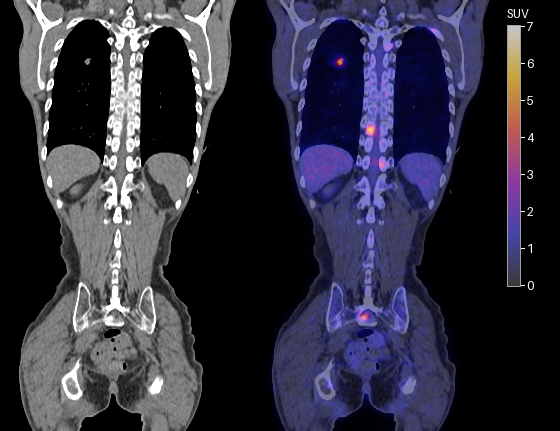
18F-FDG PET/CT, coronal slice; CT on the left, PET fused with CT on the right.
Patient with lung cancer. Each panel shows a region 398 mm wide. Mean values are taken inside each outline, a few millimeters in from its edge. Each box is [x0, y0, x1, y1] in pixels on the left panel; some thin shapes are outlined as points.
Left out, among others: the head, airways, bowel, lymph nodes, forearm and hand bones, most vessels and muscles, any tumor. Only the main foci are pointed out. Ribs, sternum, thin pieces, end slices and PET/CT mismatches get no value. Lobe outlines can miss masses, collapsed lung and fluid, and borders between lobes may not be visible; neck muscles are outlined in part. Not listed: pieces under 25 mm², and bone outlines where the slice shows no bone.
The plane lies in the back part of the trunk.
Right kidney at [70, 184, 80, 194]. The liver is at [48, 146, 99, 192], mean SUV 1.8. The lower lobe of the left lung is at [140, 54, 195, 162], mean SUV 0.6, well below the liver. Lower lobe of the right lung [46, 60, 109, 162]: mean SUV 0.6, well below the liver. Upper lobe of the left lung, [145, 28, 190, 70], mean SUV 0.5, well below the liver. Upper lobe of the right lung, [54, 21, 108, 80], mean SUV 0.6, well below the liver. The spleen is at [147, 154, 188, 200], mean SUV 1.5, below the liver. The left paraspinal muscles are at [120, 199, 158, 304] and [134, 0, 150, 23], mean SUV 0.6. The right paraspinal muscles are at [73, 206, 114, 304] and [107, 0, 125, 21], mean SUV 0.6. The left gluteus maximus is at [142, 296, 195, 421], mean SUV 0.6. Right gluteus maximus, [23, 292, 73, 423], mean SUV 0.5. Left iliac bone [139, 287, 155, 333]: mean SUV 1.3. Left ischium: [150, 377, 161, 393]. Right iliac bone [73, 283, 89, 331]: mean SUV 1.2. Right ischium, [61, 362, 81, 398], mean SUV 0.7. Sacrum [85, 298, 142, 329]: mean SUV 1.0. The left scapula is at outline 209,0 213,1 205,21 205,35 210,52 211,79 210,87 207,89 205,84 209,78 209,54 206,39 201,26 187,17 197,17 208,5, mean SUV 0.8. Right scapula outline 27,0 40,0 39,2 40,10 43,13 45,18 48,19 49,21 56,21 57,19 60,19 59,23 57,23 56,25 52,25 45,32 42,39 42,42 40,45 39,78 44,84 41,89 38,85 37,69 38,68 39,45 40,44 42,30 38,19 32,7 27,3: mean SUV 0.8. The vertebrae (parts of 18 levels) are at [128, 0, 131, 3] and [126, 7, 133, 14] and [109, 9, 112, 14] and [145, 13, 150, 20] and [121, 17, 134, 27] and [110, 22, 145, 40] and [115, 39, 123, 50] and [130, 39, 139, 50] and [117, 54, 121, 68] and [131, 54, 134, 66] and [115, 73, 123, 87] and [128, 73, 135, 87] and [114, 88, 135, 104] and [112, 105, 124, 119] and [126, 105, 135, 119] and [112, 122, 121, 136] and [127, 122, 134, 136] and [111, 139, 119, 151] and [126, 139, 133, 151] and [109, 156, 116, 168] and [126, 157, 133, 170] and [120, 174, 134, 205] and [101, 176, 116, 205] and [104, 197, 110, 207] and [126, 197, 131, 207] and [113, 208, 120, 220] and [114, 229, 119, 246] and [110, 251, 119, 265] and [111, 270, 117, 282] and [112, 285, 117, 295], mean SUV 1.5 outside the focus. Right ribs: [67, 19, 82, 27] and [99, 21, 109, 27] and [107, 37, 113, 44] and [54, 39, 62, 50] and [110, 52, 116, 61] and [50, 58, 57, 70] and [110, 66, 116, 80] and [46, 79, 53, 89] and [111, 81, 114, 95] and [110, 97, 114, 110] and [45, 99, 50, 110] and [107, 116, 113, 126] and [43, 122, 47, 136] and [106, 135, 110, 145] and [41, 146, 45, 160] and [103, 156, 108, 166] and [48, 176, 51, 186] and [57, 201, 61, 207]. Left ribs: [147, 26, 160, 31] and [178, 30, 189, 40] and [141, 39, 147, 46] and [189, 51, 195, 61] and [136, 52, 141, 61] and [192, 67, 197, 78] and [135, 67, 141, 78] and [135, 82, 139, 96] and [195, 84, 200, 95] and [135, 99, 139, 111] and [196, 103, 200, 115] and [135, 116, 139, 128] and [196, 122, 200, 136] and [134, 135, 138, 145] and [193, 146, 197, 162] and [134, 157, 139, 166] and [186, 174, 191, 185] and [175, 201, 180, 207].
Focal uptake in the right lung field, in or next to the upper lobe of the right lung, at [82, 58, 90, 66]: SUV up to 5.3 here. There is a focus of increased uptake at the edge of the spine (SUV up to 5.3 here), at [114, 127, 123, 132]. Uptake next to a vertebra can come from degenerative change or muscle, though infection, inflammation or a tumor can look alike.